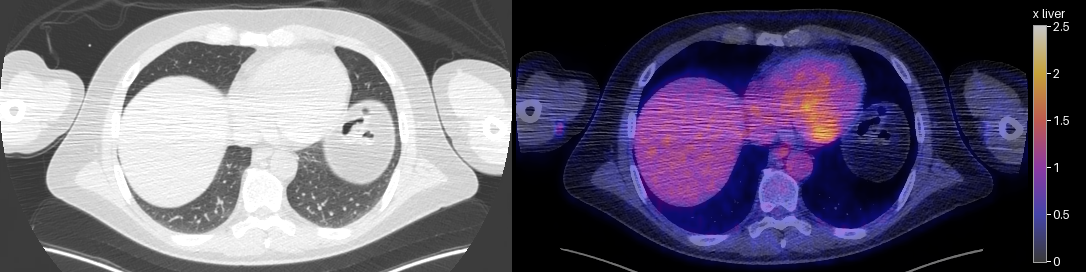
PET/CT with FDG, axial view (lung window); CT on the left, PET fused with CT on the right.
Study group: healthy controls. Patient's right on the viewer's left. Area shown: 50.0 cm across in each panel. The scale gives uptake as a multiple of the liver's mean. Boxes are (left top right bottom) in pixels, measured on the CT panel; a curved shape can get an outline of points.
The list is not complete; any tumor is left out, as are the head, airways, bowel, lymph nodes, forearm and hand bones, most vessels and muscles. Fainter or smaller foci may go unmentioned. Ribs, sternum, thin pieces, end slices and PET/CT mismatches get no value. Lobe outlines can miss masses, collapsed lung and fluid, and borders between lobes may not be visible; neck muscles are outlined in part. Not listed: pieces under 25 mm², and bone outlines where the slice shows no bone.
Lower chest and upper abdomen.
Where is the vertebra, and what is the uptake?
At (243 169 282 211) and (234 215 294 237); mean uptake 0.6 times the liver's.
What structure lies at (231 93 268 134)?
Right atrium, mean uptake 1.1 times the liver's.
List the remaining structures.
Liver: (120 79 225 205); mean uptake on this slice 1.1 times the whole liver's mean
Left upper lobe: (335 46 393 102) and (350 91 361 105); mean uptake 0.2 times the liver's
Left lower lobe: outline 381,102 393,103 397,109 400,158 380,201 366,214 343,227 313,224 302,217 287,199 287,186 298,173 298,152 324,142 327,159 338,174 353,182 374,180 387,167 394,148 393,123 and (353 83 372 99); mean uptake 0.2 times the liver's
Left humerus: (483 116 506 139); mean uptake 0.3 times the liver's
Right ribs: (123 63 139 85) and (112 112 119 137) and (115 166 130 202) and (174 235 211 245)
Right lower lobe: outline 230,145 251,149 251,156 248,167 241,174 234,208 212,230 195,234 170,230 153,220 135,201 130,188 146,202 163,208 191,202 212,182 221,157; mean uptake 0.4 times the liver's
Aorta: (270 152 297 179); mean uptake 0.9 times the liver's
Left deep back muscles: (271 229 314 249); mean uptake 0.4 times the liver's
Right humerus: (0 99 25 122); mean uptake 0.2 times the liver's
Left ventricle: (284 66 340 132); mean uptake 1.1 times the liver's
Sternum: (240 33 267 45)
Left ribs: (375 58 394 82) and (398 112 408 142) and (380 170 399 209) and (317 229 348 239)
Myocardium: outline 320,58 336,61 347,73 344,108 334,125 319,139 294,143 281,134 274,115 301,73; mean uptake 1.3 times the liver's
Inferior vena cava: (232 128 257 144)
Right middle lobe: (123 42 255 107); mean uptake 0.2 times the liver's
Right ventricle: (243 50 319 117); mean uptake 1.0 times the liver's
Right deep back muscles: (215 229 262 251); mean uptake 0.4 times the liver's